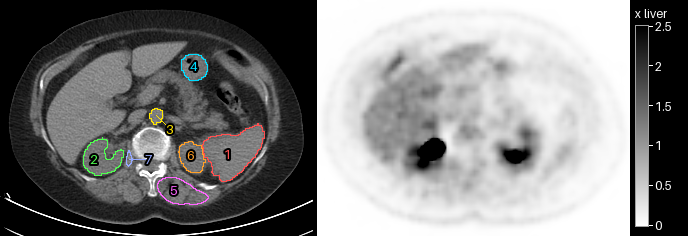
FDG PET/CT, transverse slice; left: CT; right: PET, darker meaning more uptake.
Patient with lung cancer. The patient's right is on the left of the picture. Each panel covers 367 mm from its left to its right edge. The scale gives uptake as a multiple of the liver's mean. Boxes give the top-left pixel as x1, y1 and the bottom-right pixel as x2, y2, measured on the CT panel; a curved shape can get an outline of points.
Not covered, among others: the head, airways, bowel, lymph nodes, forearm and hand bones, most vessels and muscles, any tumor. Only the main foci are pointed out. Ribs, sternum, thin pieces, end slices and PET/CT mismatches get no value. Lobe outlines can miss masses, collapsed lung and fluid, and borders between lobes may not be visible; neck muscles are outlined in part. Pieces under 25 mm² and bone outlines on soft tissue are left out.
Abdominal level.
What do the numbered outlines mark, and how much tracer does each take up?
1: spleen
2: right kidney, mean uptake 1.9 times the liver's
3: aorta
4: stomach, mean uptake 0.6 times the liver's
5: left deep back muscles, mean uptake 0.4 times the liver's
6: left kidney, mean uptake 2.3 times the liver's
7: right psoas
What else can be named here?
Liver: x1=47 y1=41 x2=185 y2=163; mean uptake on this slice 1.0 times the whole liver's mean
Pancreas: outline 162,69 170,69 187,78 196,87 201,99 206,101 203,113 206,116 211,112 220,113 221,120 226,125 220,129 198,126 195,125 198,121 190,121 189,117 181,115 183,104 176,100 180,91 174,81 153,84 142,92 140,87; mean uptake 0.5 times the liver's
Inferior vena cava: x1=128 y1=109 x2=145 y2=122
Portal and splenic vein: x1=138 y1=85 x2=161 y2=102
Right deep back muscles: x1=93 y1=177 x2=147 y2=201; mean uptake 0.5 times the liver's
Left psoas: x1=172 y1=153 x2=174 y2=160
Vertebrae (parts of two levels): x1=133 y1=127 x2=168 y2=155 and x1=159 y1=163 x2=165 y2=172 and x1=136 y1=164 x2=141 y2=170 and outline 143,170 150,174 159,170 163,173 154,180 153,186 155,195 149,195 148,193 150,190 150,182 145,176 139,173
Right ribs: x1=43 y1=133 x2=51 y2=147 and x1=82 y1=175 x2=92 y2=180
Left ribs: x1=266 y1=98 x2=268 y2=105 and x1=255 y1=147 x2=266 y2=162 and x1=200 y1=184 x2=216 y2=189
Increased uptake in or close to the left kidney lies at x1=186 y1=149 x2=212 y2=163; peak above 2.5 times the liver's mean, the top of the scale. On PET there is increased uptake at x1=95 y1=138 x2=128 y2=168, in or next to the right kidney (peak above 2.5 times the liver's mean, the top of the scale).